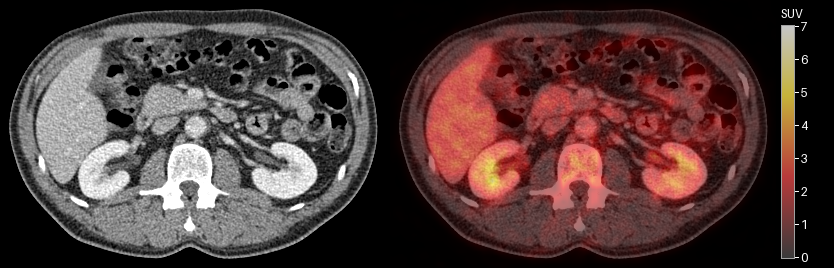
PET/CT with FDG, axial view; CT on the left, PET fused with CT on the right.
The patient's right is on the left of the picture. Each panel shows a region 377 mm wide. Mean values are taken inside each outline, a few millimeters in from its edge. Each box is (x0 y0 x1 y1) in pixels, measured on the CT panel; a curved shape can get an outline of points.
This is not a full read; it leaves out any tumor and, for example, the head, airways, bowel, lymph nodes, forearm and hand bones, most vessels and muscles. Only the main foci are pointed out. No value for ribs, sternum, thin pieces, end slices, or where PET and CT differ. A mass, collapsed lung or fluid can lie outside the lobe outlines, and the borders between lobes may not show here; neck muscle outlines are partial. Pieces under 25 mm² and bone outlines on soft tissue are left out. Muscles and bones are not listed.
Abdomen.
Gallbladder at (89 65 106 91). Left kidney (252 142 317 198): SUVmean 3.0, similar to the liver. Right kidney, (78 141 129 198), SUVmean 3.4, above the liver. Liver, (36 47 106 183), SUVmean 2.7. Pancreas (144 85 194 115): SUVmean 2.2, below the liver. Aorta, (184 115 206 137), SUVmean 2.2, below the liver. Inferior vena cava, (152 116 177 134), SUVmean 1.8, below the liver.
On PET there is increased uptake at (95 162 103 171) and (97 174 107 186), in or next to the right kidney (highest among them: peak SUV 5.7 in this picture).